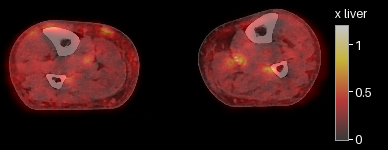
PET/CT with FDG, axial slice; fused image.
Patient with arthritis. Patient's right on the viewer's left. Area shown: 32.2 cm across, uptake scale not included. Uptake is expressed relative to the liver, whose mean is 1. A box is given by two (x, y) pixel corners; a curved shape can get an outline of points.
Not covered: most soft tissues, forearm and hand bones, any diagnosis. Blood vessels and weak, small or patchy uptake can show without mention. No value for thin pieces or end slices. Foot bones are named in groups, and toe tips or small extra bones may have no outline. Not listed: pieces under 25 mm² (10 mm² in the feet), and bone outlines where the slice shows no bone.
The slice passes through the lower legs.
Anatomy and uptake:
Left fibula: (271, 61)-(288, 77)
Right fibula: (46, 73)-(65, 87)
Left tibia: (246, 12)-(277, 43); about 0.2 x liver
Right tibia: (43, 27)-(79, 55); about 0.1 x liver